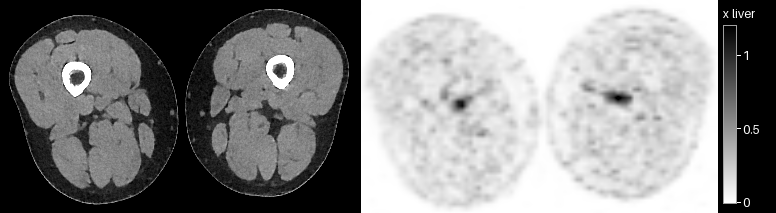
PET/CT with FDG, axial view; CT on the left, PET in inverted gray scale on the right.
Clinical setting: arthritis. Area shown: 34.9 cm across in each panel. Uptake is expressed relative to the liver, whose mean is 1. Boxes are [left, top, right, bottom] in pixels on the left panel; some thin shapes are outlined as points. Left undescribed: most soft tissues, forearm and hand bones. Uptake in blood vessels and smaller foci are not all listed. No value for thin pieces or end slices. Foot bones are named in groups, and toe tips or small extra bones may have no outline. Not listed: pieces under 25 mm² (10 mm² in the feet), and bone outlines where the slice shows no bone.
Thigh level.
The left femur is at [266, 54, 294, 88], about 0.1 x liver. The right femur is at [62, 60, 91, 96], about 0.1 x liver.